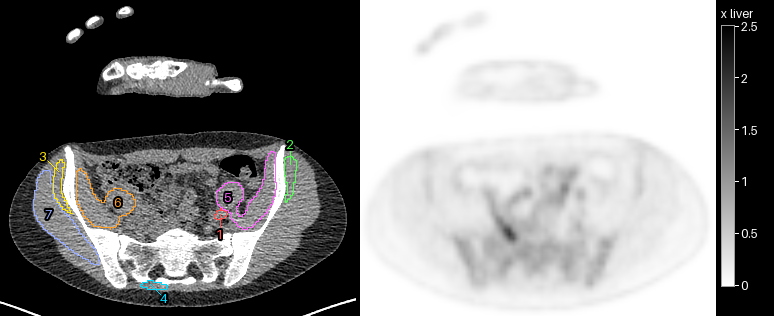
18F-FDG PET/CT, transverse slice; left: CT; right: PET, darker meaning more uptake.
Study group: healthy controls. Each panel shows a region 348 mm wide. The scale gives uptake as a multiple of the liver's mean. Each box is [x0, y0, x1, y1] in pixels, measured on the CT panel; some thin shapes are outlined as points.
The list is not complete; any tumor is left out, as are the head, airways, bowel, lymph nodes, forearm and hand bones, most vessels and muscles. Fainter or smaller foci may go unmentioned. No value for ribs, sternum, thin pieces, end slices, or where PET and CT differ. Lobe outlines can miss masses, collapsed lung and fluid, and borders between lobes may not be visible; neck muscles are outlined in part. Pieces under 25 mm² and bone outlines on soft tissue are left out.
Pelvis.
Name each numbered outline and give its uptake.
1: left iliac vein
2: left gluteus minimus, about 0.2 x liver
3: right gluteus minimus
4: right paraspinal muscles
5: left iliopsoas muscle, about 0.3 x liver
6: right iliopsoas muscle, about 0.3 x liver
7: right gluteus medius, about 0.2 x liver
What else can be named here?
Right iliac artery: [134, 196, 141, 204]
Right iliac vein: [133, 205, 144, 216]
Left gluteus maximus: outline 291,240 296,240 296,246 289,255 260,275 250,276 254,265; about 0.2 x liver
Right gluteus maximus: outline 59,247 66,247 98,268 103,279 96,278 77,266 60,252
Left gluteus medius: outline 299,162 303,162 312,174 315,213 306,226 277,242 264,258 254,261 257,243 294,193; about 0.2 x liver
Left iliac bone: outline 281,145 284,145 283,199 256,239 246,272 227,286 224,284 225,270 233,258 233,234 256,230 273,206 277,189 276,156; about 0.7 x liver
Right iliac bone: outline 67,147 73,154 76,206 94,228 112,231 119,236 118,261 126,274 123,287 113,286 105,276 94,243 65,198 63,180 67,172; about 0.7 x liver
Sacrum: [119, 228, 232, 284]; about 0.8 x liver